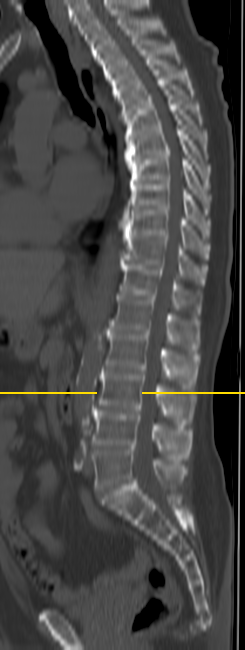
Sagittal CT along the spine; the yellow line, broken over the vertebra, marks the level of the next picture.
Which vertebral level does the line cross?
The slice is at L3.
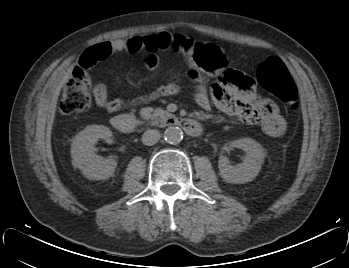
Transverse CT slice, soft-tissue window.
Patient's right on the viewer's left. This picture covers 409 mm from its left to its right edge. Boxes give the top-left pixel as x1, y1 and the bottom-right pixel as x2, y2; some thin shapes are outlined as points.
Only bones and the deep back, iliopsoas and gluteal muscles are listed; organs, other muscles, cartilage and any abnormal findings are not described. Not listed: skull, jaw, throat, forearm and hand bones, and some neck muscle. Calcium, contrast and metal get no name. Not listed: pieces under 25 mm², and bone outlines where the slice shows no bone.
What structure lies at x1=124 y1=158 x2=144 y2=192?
Right psoas muscle.
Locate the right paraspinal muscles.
At x1=100 y1=204 x2=167 y2=238.
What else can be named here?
Left paraspinal muscles: x1=177 y1=202 x2=244 y2=239
L3: outline 164,150 177,150 186,156 191,183 213,203 197,197 176,198 172,203 171,217 165,198 157,201 158,206 146,199 127,204 147,187 150,163 157,153 and x1=171 y1=223 x2=174 y2=228
Left psoas muscle: x1=194 y1=158 x2=217 y2=191